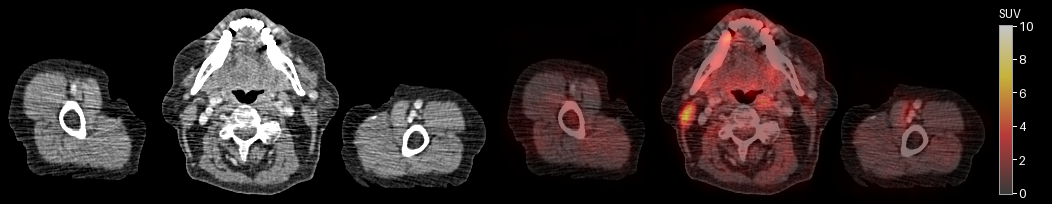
[18F]FDG PET/CT, axial slice; left: CT; right: fused PET/CT.
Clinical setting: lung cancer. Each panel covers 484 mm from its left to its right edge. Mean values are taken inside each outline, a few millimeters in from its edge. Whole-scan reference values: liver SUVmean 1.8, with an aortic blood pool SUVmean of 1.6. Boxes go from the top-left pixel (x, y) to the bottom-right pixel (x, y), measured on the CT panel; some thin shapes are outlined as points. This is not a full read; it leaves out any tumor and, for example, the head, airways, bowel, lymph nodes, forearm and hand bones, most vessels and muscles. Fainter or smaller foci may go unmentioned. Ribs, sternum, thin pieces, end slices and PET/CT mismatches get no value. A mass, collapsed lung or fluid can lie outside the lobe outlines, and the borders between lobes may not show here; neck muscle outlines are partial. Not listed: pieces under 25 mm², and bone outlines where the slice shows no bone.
Level of the upper cervical spine.
| Structure | Location | Uptake |
|---|---|---|
| left humerus | (402, 125) to (428, 157) | SUVmean about 0.7 |
| right humerus | (60, 100) to (85, 139) | SUVmean about 1.6 |
| cervical vertebrae (parts of two levels) | (237, 106) to (256, 116) and outline (235, 114) (244, 125) (234, 126) (231, 133) (240, 140) (250, 140) (257, 134) (258, 127) (252, 125) (255, 115) (260, 124) (277, 123) (279, 133) (272, 134) (265, 142) (258, 137) (249, 143) (245, 159) (242, 159) (238, 150) (240, 146) (234, 138) (220, 136) (226, 123) (222, 117) | - |
Focal uptake at the level of the upper neck, far right of the midline, at (180, 101) to (196, 128): peak SUV 7.0 in this picture. An area of increased uptake lies at the level of the upper neck, right of the midline, in front of the spine, covering (195, 31) to (240, 101); peak SUV 4.8 in this picture. An area of increased uptake lies at the level of the upper neck, near the midline, in front of the spine, covering (221, 66) to (281, 109); peak SUV 4.5 in this picture. A focus of increased uptake lies at the level of the upper neck, over 4 cm in front of the spine, at (230, 17) to (272, 35); peak SUV 3.4 in this picture.